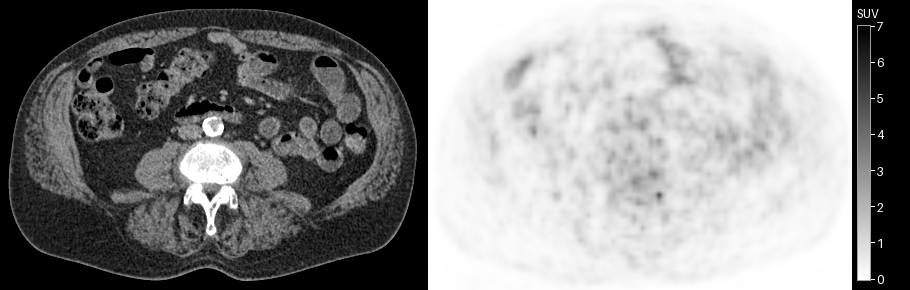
FDG PET/CT, axial slice; CT on the left, PET in inverted gray scale on the right.
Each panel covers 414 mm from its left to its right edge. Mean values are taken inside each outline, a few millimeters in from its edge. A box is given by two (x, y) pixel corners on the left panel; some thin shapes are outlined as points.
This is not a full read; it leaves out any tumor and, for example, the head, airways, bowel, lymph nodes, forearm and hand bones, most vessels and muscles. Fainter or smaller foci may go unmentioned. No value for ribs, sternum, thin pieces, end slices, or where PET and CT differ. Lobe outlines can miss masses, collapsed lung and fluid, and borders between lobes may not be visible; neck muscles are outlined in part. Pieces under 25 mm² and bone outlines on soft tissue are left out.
Abdominal level.
Aorta (203, 116)-(223, 135): mean SUV 2.3. IVC (178, 124)-(200, 138): mean SUV 1.7. Left paraspinal muscles, (220, 202)-(291, 254), mean SUV 0.7. Right paraspinal muscles (130, 204)-(202, 254): mean SUV 0.7. Left psoas muscle (244, 144)-(285, 189): mean SUV 1.1. The right psoas muscle is at (135, 142)-(179, 187), mean SUV 0.9. The vertebrae (parts of two levels) are at (181, 144)-(240, 183) and (184, 184)-(200, 203) and (223, 187)-(237, 207) and outline (197, 191) (209, 202) (221, 191) (228, 196) (228, 201) (221, 203) (214, 213) (213, 224) (216, 230) (213, 234) (207, 234) (207, 214) (203, 205) (192, 201) (192, 196), mean SUV 1.5.